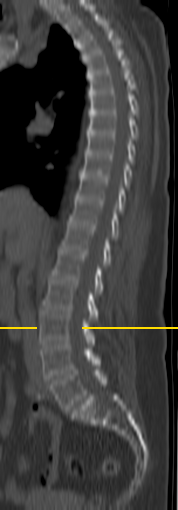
Sagittal CT along the spine; the yellow line, broken over the vertebra, marks the level of the next picture.
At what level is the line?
Level: L3.
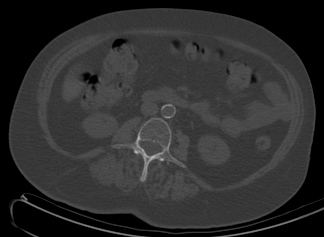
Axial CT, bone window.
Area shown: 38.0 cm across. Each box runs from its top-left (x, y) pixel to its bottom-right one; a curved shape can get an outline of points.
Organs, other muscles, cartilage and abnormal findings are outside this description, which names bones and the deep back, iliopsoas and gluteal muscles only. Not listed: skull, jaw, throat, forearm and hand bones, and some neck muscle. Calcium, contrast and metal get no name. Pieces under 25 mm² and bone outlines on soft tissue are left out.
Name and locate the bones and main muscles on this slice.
The L3 vertebra is at outline (152, 118) (159, 118) (167, 124) (171, 134) (168, 151) (184, 167) (172, 161) (154, 158) (148, 163) (142, 181) (142, 155) (135, 153) (132, 148) (117, 148) (114, 145) (135, 142) (140, 128). Left deep back muscles: (150, 167) to (194, 199). Right deep back muscles: (92, 152) to (139, 189). Left psoas: (174, 132) to (187, 159). Right psoas at (114, 118) to (137, 141).